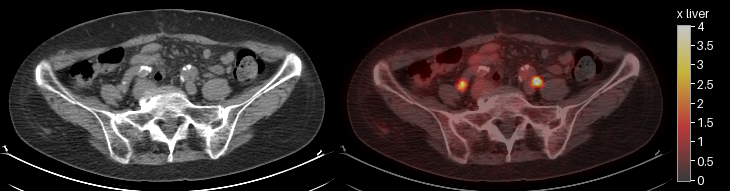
FDG PET/CT, axial slice; CT on the left, PET fused with CT on the right.
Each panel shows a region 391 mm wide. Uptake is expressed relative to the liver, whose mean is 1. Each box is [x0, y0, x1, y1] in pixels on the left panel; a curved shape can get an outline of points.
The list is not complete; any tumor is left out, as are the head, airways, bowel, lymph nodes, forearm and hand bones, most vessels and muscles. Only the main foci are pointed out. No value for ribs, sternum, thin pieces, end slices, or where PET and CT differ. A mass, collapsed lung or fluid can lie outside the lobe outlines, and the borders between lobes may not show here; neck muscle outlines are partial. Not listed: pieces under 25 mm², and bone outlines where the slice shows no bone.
Pelvis.
On this slice:
Left iliac artery: [183, 66, 197, 77]
Right iliac artery: [136, 66, 149, 79] and [120, 85, 128, 94]
Left iliac vein: [185, 81, 196, 94]
Right iliac vein: [133, 80, 150, 97]
Left deep back muscles: [175, 143, 202, 161]; mean uptake 0.3 times the liver's
Right deep back muscles: [134, 143, 165, 164]; mean uptake 0.3 times the liver's
Left gluteus maximus: [231, 133, 251, 147]
Right gluteus maximus: [89, 139, 106, 153]
Left gluteus medius: outline 289,79 294,79 289,96 251,128 237,132 238,122 245,111; mean uptake 0.3 times the liver's
Right gluteus medius: outline 44,90 90,115 99,125 103,139 96,138 60,116 43,97; mean uptake 0.3 times the liver's
Left psoas: [202, 79, 228, 98]; mean uptake 0.3 times the liver's
Left iliacus: outline 262,83 261,87 249,97 235,103 227,102 245,90
Right iliopsoas: [76, 85, 120, 108]; mean uptake 0.4 times the liver's
Left ilium: outline 289,54 294,54 299,59 299,74 283,81 246,106 237,117 225,149 216,158 212,158 207,151 205,134 209,128 212,130 222,124 222,108 243,103 268,84 279,73; mean uptake 0.4 times the liver's
Right ilium: outline 44,61 48,63 56,83 76,100 114,114 115,127 130,147 131,152 126,163 111,156 101,123 92,112 38,83 36,69; mean uptake 0.5 times the liver's
Sacrum: outline 165,93 180,93 195,106 221,108 219,118 207,118 203,121 208,128 202,134 190,122 186,126 185,137 175,141 171,158 168,145 152,139 148,129 140,130 129,122 118,124 116,121 117,114 138,111 142,102; mean uptake 0.5 times the liver's
Further areas of uptake in the abdomen or pelvis: [194, 76, 203, 86] and [121, 81, 127, 88]; highest among them: peak over 4 x liver, where the scale ends.